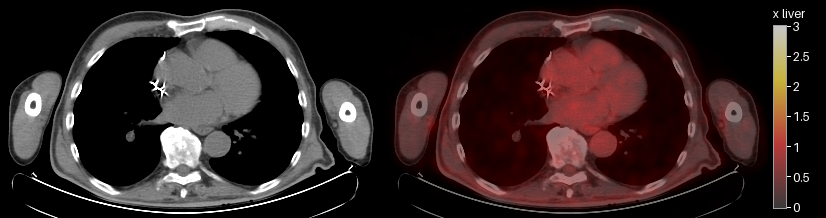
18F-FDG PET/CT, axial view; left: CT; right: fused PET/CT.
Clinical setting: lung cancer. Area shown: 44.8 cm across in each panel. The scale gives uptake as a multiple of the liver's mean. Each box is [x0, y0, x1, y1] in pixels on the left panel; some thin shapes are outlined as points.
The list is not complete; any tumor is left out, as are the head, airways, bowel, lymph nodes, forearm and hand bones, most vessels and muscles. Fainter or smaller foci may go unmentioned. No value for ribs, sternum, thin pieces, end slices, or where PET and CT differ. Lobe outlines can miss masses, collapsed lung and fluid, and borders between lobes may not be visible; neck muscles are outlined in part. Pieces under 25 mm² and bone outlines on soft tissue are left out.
Chest.
| Structure | Location | Uptake |
|---|---|---|
| left lower lobe | [210, 105, 302, 184] | mean uptake 0.3 times the liver's |
| right lower lobe | [73, 100, 168, 185] | mean uptake 0.3 times the liver's |
| right middle lobe | [75, 55, 158, 106] | mean uptake 0.2 times the liver's |
| left upper lobe | outline 225,31 241,31 256,36 277,50 295,80 297,104 284,104 252,112 261,102 264,92 261,76 245,54 225,40 208,34 | mean uptake 0.2 times the liver's |
| right upper lobe | [98, 38, 177, 62] | - |
| myocardium | [210, 63, 259, 114] | mean uptake 0.5 times the liver's |
| left atrium | [165, 91, 223, 125] | mean uptake 0.8 times the liver's |
| right atrium | [153, 61, 167, 84] | - |
| left ventricle | [214, 76, 245, 105] | - |
| right ventricle | [192, 40, 234, 70] | mean uptake 0.7 times the liver's |
| aorta | [166, 53, 201, 89] and [203, 131, 231, 157] | mean uptake 0.8 times the liver's |
| left deep back muscles | [188, 184, 229, 197] | mean uptake 0.4 times the liver's |
| right deep back muscles | [142, 184, 178, 198] | mean uptake 0.4 times the liver's |
| left humerus | [339, 101, 355, 121] | mean uptake 0.2 times the liver's |
| right humerus | [25, 93, 40, 115] | mean uptake 0.2 times the liver's |
| sternum | [173, 19, 205, 34] | - |
| vertebrae (parts of two levels) | [165, 135, 199, 167] and [157, 173, 199, 185] and [181, 189, 185, 196] | mean uptake 0.5 times the liver's |
| right ribs | [88, 51, 102, 66] and [71, 84, 81, 98] and [66, 114, 73, 129] and [71, 144, 78, 162] and [91, 179, 119, 194] | - |
| left ribs | [250, 28, 266, 38] and [287, 60, 297, 77] and [298, 93, 306, 107] and [301, 123, 308, 137] and [291, 152, 299, 166] and [207, 172, 221, 180] and [251, 180, 277, 193] | - |